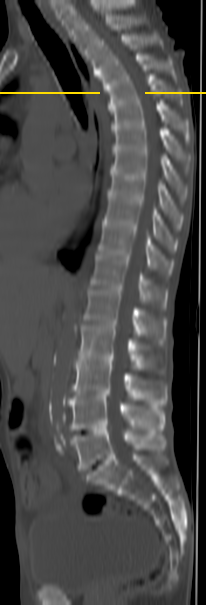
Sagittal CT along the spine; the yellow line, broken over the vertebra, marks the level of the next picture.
The slice is at T5.
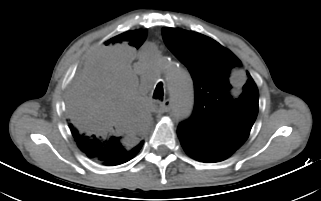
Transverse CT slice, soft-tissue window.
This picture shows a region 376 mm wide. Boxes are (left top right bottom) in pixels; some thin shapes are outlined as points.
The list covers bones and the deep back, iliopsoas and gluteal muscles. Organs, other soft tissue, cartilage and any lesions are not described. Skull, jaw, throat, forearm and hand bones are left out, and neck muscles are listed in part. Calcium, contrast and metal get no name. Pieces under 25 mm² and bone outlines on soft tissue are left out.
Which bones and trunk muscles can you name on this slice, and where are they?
| Structure | Location |
|---|---|
| T5 vertebra | (150 118 174 149) and outline 173,156 175,158 165,166 165,182 162,182 159,167 146,158 159,158 164,160 |
| part of T6 | (132 165 142 171) and (147 154 157 158) |
| left 2nd rib | (196 26 220 42) |
| left 3rd rib | (252 73 261 85) |
| left 4th rib | (259 99 264 110) |
| left 5th rib | (250 123 260 140) |
| left 6th rib | outline 177,146 185,156 205,164 224,162 236,154 239,158 223,168 198,169 176,155 174,150 |
| right 2nd rib | (102 29 119 41) |
| right 3rd rib | (63 66 75 87) |
| right 4th rib | (57 102 64 115) |
| right 5th rib | (59 125 70 139) |
| right 6th rib | outline 146,144 147,151 144,156 125,170 95,172 78,159 83,157 95,164 113,167 137,157 |
| sternum | (144 13 174 26) |
| left scapula | outline 282,126 291,129 288,135 276,135 263,150 244,160 238,168 235,167 240,160 253,155 264,147 273,134 |
| right scapula | outline 32,134 41,134 46,137 61,157 80,167 84,172 78,171 70,163 61,159 48,144 43,142 36,143 31,137 |
| left deep back muscles | (167 162 192 178) |
| right deep back muscles | (130 164 158 183) |